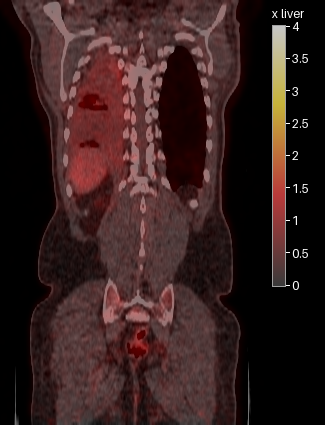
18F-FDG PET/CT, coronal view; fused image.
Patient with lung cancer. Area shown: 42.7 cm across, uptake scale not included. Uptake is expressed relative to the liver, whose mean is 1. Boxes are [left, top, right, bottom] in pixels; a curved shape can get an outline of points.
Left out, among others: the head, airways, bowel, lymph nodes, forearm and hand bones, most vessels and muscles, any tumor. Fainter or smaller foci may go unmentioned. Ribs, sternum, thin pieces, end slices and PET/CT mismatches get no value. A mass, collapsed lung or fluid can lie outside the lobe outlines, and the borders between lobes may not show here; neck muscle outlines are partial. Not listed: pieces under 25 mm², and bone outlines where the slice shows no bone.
The plane lies in the back part of the trunk.
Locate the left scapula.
Outline 222,6 224,6 223,18 216,27 212,28 207,41 207,49 212,59 212,71 211,74 208,74 210,56 205,46 205,37 198,30 191,30 190,27 186,27 183,22 190,22 194,28 201,28 202,31 206,31 216,21.
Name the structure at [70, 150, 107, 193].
Liver, mean uptake on this slice 1.0 times the whole liver's mean.
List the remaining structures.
Right gluteus maximus: [51, 281, 121, 424]; mean uptake 0.3 times the liver's
Left gluteus maximus: [148, 287, 212, 424]; mean uptake 0.3 times the liver's
Right lower lobe: [78, 94, 107, 108] and [87, 141, 98, 146] and [80, 144, 83, 146]
Right deep back muscles: [102, 197, 140, 299] and [119, 28, 138, 61]; mean uptake 0.3 times the liver's
Vertebrae (parts of 13 levels): [139, 31, 142, 36] and [139, 47, 144, 52] and [122, 47, 127, 55] and [158, 50, 162, 55] and [136, 56, 146, 68] and [125, 62, 159, 80] and [128, 78, 136, 86] and [142, 78, 155, 93] and [131, 94, 134, 105] and [144, 94, 152, 105] and [145, 109, 150, 121] and [131, 112, 135, 124] and [131, 128, 135, 143] and [146, 128, 152, 140] and [147, 144, 155, 168] and [130, 147, 138, 165] and [128, 166, 149, 193] and [150, 166, 155, 180] and [131, 191, 133, 196] and [153, 191, 156, 196] and [140, 197, 144, 211] and [141, 219, 144, 236] and [139, 244, 144, 255]
Right ilium: [103, 278, 118, 321]; mean uptake 0.7 times the liver's
Left ilium: [159, 284, 174, 321]; mean uptake 0.7 times the liver's
Right scapula: outline 47,3 58,3 61,21 71,34 79,34 80,31 91,31 92,28 93,31 88,36 74,36 73,40 70,40 67,44 62,62 62,83 66,94 66,99 63,102 60,91 61,62 65,41 53,19 46,15 44,6; mean uptake 0.3 times the liver's
Right ribs: [88, 37, 110, 49] and [109, 47, 119, 52] and [78, 56, 88, 65] and [118, 59, 124, 68] and [73, 72, 78, 80] and [122, 75, 127, 83] and [70, 87, 75, 99] and [123, 94, 128, 102] and [67, 106, 72, 118] and [124, 109, 130, 121] and [123, 125, 129, 136] and [65, 128, 68, 140] and [123, 150, 128, 158] and [64, 156, 66, 165] and [119, 181, 125, 190] and [67, 184, 70, 196]
Left lower lobe: [159, 50, 205, 186]; mean uptake 0.3 times the liver's
Left deep back muscles: [142, 184, 185, 299] and [145, 22, 163, 65]; mean uptake 0.3 times the liver's
Sacrum: outline 137,291 138,296 145,303 157,303 164,312 166,324 161,324 154,315 153,309 143,305 142,302 133,302 132,305 126,305 125,308 121,309 117,318 109,321 111,309 117,306 118,303 130,303 131,300 135,299 and [125, 309, 149, 321]; mean uptake 0.6 times the liver's
Left ribs: [175, 31, 193, 40] and [164, 47, 173, 52] and [192, 47, 201, 55] and [161, 59, 166, 71] and [197, 62, 204, 71] and [156, 75, 161, 86] and [201, 78, 207, 86] and [153, 91, 158, 99] and [205, 97, 210, 105] and [152, 106, 157, 118] and [207, 116, 211, 127] and [155, 125, 160, 136] and [207, 141, 211, 152] and [157, 150, 163, 158] and [204, 169, 208, 180] and [161, 178, 168, 186] and [191, 200, 197, 208]